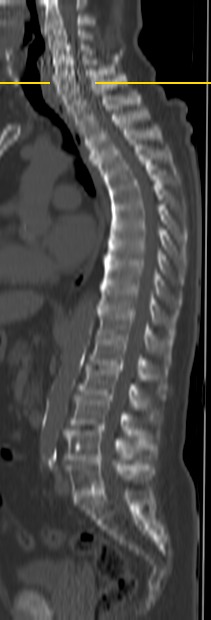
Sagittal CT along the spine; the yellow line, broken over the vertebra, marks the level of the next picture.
The line crosses the C6 vertebral body.
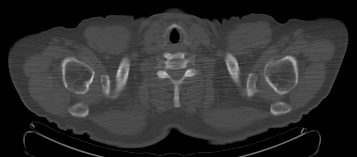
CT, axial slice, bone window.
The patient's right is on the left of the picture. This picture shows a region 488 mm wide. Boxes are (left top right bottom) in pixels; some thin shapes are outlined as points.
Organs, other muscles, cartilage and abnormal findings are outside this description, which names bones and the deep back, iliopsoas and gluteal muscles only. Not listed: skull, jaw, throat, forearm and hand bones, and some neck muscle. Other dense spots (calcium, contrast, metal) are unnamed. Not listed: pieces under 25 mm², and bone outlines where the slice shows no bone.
Anatomy:
- C6 vertebra: (163 53 194 69) and (173 74 194 90) and (158 74 168 77)
- Part of C7: (174 91 179 106) and (184 69 197 75) and (157 71 169 77)
- Left clavicle: (226 54 239 84) and (243 89 248 96)
- Right clavicle: (106 60 127 99)
- Left humerus: (264 55 298 94)
- Right humerus: (61 57 94 93)
- Left scapula: (245 74 271 96) and (271 99 290 114)
- Right scapula: (69 93 95 116) and (99 75 110 97)
- Left deep back muscles (part): (182 83 201 106)
- Right deep back muscles (part): (150 83 169 104)